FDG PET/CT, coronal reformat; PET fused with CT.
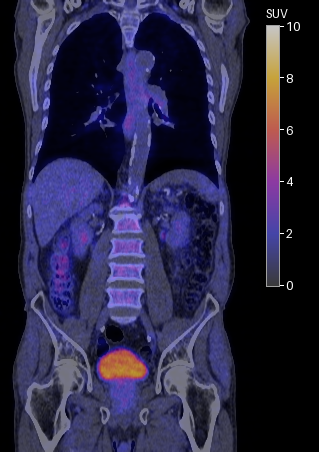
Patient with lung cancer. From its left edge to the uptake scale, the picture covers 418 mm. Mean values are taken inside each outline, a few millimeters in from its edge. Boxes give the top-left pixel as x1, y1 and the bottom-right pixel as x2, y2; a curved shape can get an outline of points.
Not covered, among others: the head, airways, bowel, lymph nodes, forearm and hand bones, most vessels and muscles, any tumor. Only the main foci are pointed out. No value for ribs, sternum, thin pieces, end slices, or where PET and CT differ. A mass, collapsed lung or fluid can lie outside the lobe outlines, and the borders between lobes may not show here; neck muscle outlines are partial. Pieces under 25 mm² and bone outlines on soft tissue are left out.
The plane lies in the middle of the trunk.
Structures:
- Left adrenal gland: x1=152 y1=195 x2=155 y2=200
- Right adrenal gland: x1=99 y1=188 x2=104 y2=194
- Urinary bladder: x1=97 y1=354 x2=147 y2=382; peak SUV 7.8 in this picture
- Left kidney: x1=162 y1=206 x2=189 y2=248; SUVmean 1.9
- Right kidney: x1=69 y1=203 x2=101 y2=256; SUVmean 2.3
- Liver: x1=32 y1=159 x2=103 y2=247; SUVmean 1.8
- Left lower lobe: x1=144 y1=103 x2=216 y2=185 and x1=149 y1=105 x2=150 y2=113; SUVmean 0.4
- Right lower lobe: x1=33 y1=83 x2=125 y2=185; SUVmean 0.5
- Left upper lobe: x1=135 y1=13 x2=207 y2=115; SUVmean 0.5
- Right upper lobe: x1=49 y1=13 x2=120 y2=110; SUVmean 0.5
- Pancreas: x1=166 y1=197 x2=178 y2=202
- Spleen: x1=149 y1=169 x2=216 y2=202; SUVmean 1.2
- Aorta: x1=128 y1=53 x2=153 y2=190; SUVmean 1.3
- Left iliac vein: x1=141 y1=313 x2=153 y2=337; SUVmean 1.0
- Right iliac vein: x1=96 y1=309 x2=106 y2=327; SUVmean 1.1
- Pulmonary artery: x1=149 y1=88 x2=167 y2=112; SUVmean 1.8
- Left gluteus medius: x1=209 y1=315 x2=228 y2=378; SUVmean 1.2
- Right gluteus medius: x1=15 y1=313 x2=37 y2=389; SUVmean 0.9
- Left gluteus minimus: x1=193 y1=324 x2=209 y2=380; SUVmean 0.7
- Right gluteus minimus: x1=34 y1=317 x2=52 y2=380; SUVmean 0.7
- Left iliopsoas: outline 145,221 150,225 151,232 155,236 162,271 169,287 170,310 167,320 172,321 176,317 190,317 195,312 198,304 200,302 203,304 199,318 164,346 158,340 158,332 163,323 153,320 146,301 145,264 147,255 144,248 144,240 147,233 143,228; SUVmean 0.7
- Right iliopsoas: outline 102,231 106,231 108,236 108,254 106,255 108,269 103,283 103,297 96,316 90,324 89,333 84,344 78,344 59,325 53,322 48,314 48,308 60,321 79,316 80,293 88,271 91,251; SUVmean 0.9
- Left ilium and acetabulum: outline 206,293 211,294 214,298 217,310 200,326 195,334 191,347 193,365 191,368 175,368 167,376 163,376 160,379 161,389 159,393 156,393 158,366 163,349 200,318; SUVmean 0.7
- Left inferior pubic (ischiopubic) ramus: x1=139 y1=407 x2=148 y2=425; SUVmean 0.6
- Right ilium and acetabulum: outline 39,291 44,294 44,310 49,318 73,339 85,354 87,365 89,366 90,391 88,391 86,379 84,378 83,380 73,368 57,368 55,365 55,347 50,332 41,320 40,315 30,305 32,298; SUVmean 0.7
- Right inferior pubic (ischiopubic) ramus: x1=100 y1=407 x2=108 y2=423; SUVmean 0.6
- Sacrum: x1=110 y1=313 x2=136 y2=323
- Left clavicle: x1=179 y1=0 x2=188 y2=8
- Right clavicle: x1=70 y1=0 x2=79 y2=7
- Left femur: x1=163 y1=366 x2=219 y2=451; SUVmean 0.3
- Right femur: x1=25 y1=366 x2=83 y2=451; SUVmean 0.3
- Left humerus: x1=201 y1=0 x2=231 y2=20; SUVmean 0.3
- Right humerus: x1=30 y1=0 x2=53 y2=14; SUVmean 0.3
- Left scapula: x1=219 y1=64 x2=228 y2=112 and x1=204 y1=15 x2=222 y2=33 and x1=187 y1=0 x2=193 y2=12; SUVmean 0.8
- Right scapula: outline 52,8 54,8 54,20 42,43 39,54 35,81 37,108 33,110 29,69 32,54 34,53 37,17 38,15 49,13 and x1=63 y1=0 x2=72 y2=12; SUVmean 0.8
- Vertebrae (parts of 9 levels): x1=104 y1=0 x2=124 y2=5 and x1=137 y1=0 x2=157 y2=7 and x1=123 y1=9 x2=136 y2=12 and x1=119 y1=15 x2=138 y2=29 and x1=123 y1=30 x2=136 y2=44 and x1=126 y1=45 x2=131 y2=46 and x1=111 y1=203 x2=133 y2=209 and x1=110 y1=214 x2=141 y2=232 and x1=109 y1=238 x2=144 y2=258 and x1=107 y1=263 x2=142 y2=282 and x1=107 y1=287 x2=142 y2=307; SUVmean 2.4
- Right ribs: x1=110 y1=11 x2=118 y2=20 and x1=67 y1=21 x2=79 y2=33 and x1=53 y1=45 x2=58 y2=55 and x1=46 y1=64 x2=52 y2=72 and x1=45 y1=81 x2=50 y2=89 and x1=43 y1=98 x2=49 y2=110 and x1=41 y1=116 x2=47 y2=128 and x1=35 y1=141 x2=40 y2=153 and x1=29 y1=167 x2=33 y2=177 and x1=27 y1=204 x2=30 y2=215
- Left ribs: x1=140 y1=13 x2=146 y2=20 and x1=181 y1=24 x2=193 y2=35 and x1=196 y1=39 x2=203 y2=50 and x1=203 y1=58 x2=209 y2=68 and x1=206 y1=75 x2=211 y2=85 and x1=207 y1=92 x2=212 y2=102 and x1=208 y1=111 x2=214 y2=123 and x1=210 y1=133 x2=215 y2=147 and x1=215 y1=161 x2=220 y2=172 and x1=220 y1=201 x2=223 y2=213
There is a focus of increased uptake in the chest, near the midline, next to the aorta (peak SUV 2.8 in this picture), at x1=128 y1=62 x2=131 y2=65.